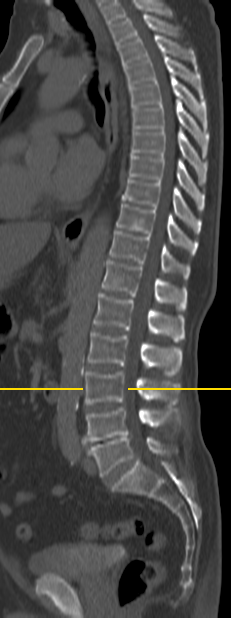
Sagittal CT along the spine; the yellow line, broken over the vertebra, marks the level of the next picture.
The slice is at L3.
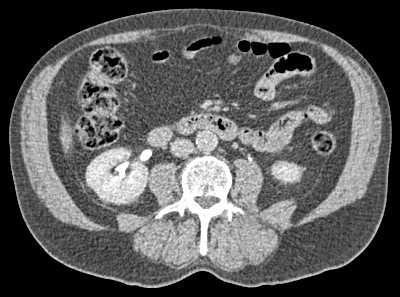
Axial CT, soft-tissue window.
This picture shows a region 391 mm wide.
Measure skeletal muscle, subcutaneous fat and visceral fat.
Skeletal muscle: 185 cm², mean density 33 HU
Visceral fat: 265 cm²
Subcutaneous fat: 193 cm², mean density -99 HU